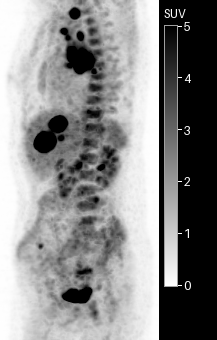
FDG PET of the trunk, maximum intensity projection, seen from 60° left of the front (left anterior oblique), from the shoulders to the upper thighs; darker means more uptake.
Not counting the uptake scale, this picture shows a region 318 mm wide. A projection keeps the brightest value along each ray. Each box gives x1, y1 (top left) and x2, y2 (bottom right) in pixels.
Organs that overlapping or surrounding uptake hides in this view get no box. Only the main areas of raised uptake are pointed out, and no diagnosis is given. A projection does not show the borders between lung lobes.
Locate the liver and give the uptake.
At x1=19 y1=106 x2=105 y2=180; projected value about SUV 2.4.
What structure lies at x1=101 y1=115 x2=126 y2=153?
Spleen, projected value about SUV 2.6.
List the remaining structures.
Left kidney: x1=90 y1=140 x2=123 y2=193; peak above SUV 5, the top of the scale
Urinary bladder: x1=51 y1=284 x2=94 y2=304; peak above SUV 5, the top of the scale
Right kidney: x1=48 y1=150 x2=86 y2=207; peak above SUV 5, the top of the scale
Increased uptake in the chest, near the midline covers x1=58 y1=26 x2=98 y2=75 (peak above SUV 5, the top of the scale). There is a focus of increased uptake in the lower neck or upper chest, near the midline (peak above SUV 5, the top of the scale), at x1=66 y1=6 x2=83 y2=19.
Further areas of uptake project over the abdomen or pelvis at x1=33 y1=115 x2=68 y2=153, x1=75 y1=267 x2=92 y2=275 and x1=91 y1=195 x2=99 y2=204; highest among them: peak above SUV 5, the top of the scale.